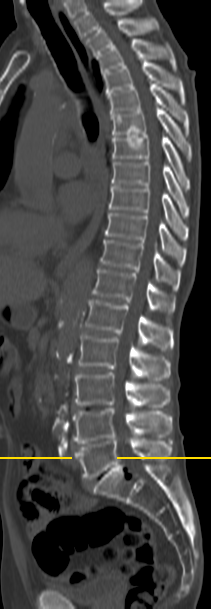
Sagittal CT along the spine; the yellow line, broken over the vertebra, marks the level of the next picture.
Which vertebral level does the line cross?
The line runs through the body of L5.
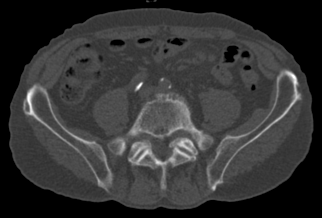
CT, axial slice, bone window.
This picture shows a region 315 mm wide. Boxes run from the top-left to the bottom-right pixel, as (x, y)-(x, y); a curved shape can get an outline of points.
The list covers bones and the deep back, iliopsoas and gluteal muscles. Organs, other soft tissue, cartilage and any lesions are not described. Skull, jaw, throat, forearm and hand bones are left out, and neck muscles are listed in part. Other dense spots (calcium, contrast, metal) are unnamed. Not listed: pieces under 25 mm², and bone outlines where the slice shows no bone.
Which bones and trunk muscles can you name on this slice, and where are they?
Structures:
- L5: (129, 95)-(202, 137) and outline (175, 148) (185, 152) (191, 159) (177, 165) (166, 163) (165, 188) (161, 188) (163, 168) (160, 165) (152, 168) (135, 164) (147, 149) (156, 159) (168, 162)
- Left iliac bone: outline (284, 68) (297, 78) (300, 99) (282, 119) (232, 157) (223, 172) (222, 182) (210, 190) (206, 169) (215, 158) (219, 143) (226, 135) (245, 134) (263, 121) (275, 102) (276, 75)
- Right iliac bone: outline (35, 83) (45, 85) (52, 111) (64, 128) (103, 149) (112, 174) (108, 191) (99, 187) (86, 160) (71, 145) (24, 113) (27, 91)
- Sacrum: (107, 138)-(126, 154) and (195, 134)-(212, 150) and (183, 140)-(194, 147) and (130, 143)-(137, 150)
- Left paraspinal muscles: (172, 166)-(203, 202)
- Right paraspinal muscles: (116, 166)-(157, 202)
- Left gluteus medius: outline (295, 106) (299, 106) (299, 116) (282, 144) (251, 170) (230, 176) (233, 160) (274, 128)
- Right gluteus medius: outline (35, 123) (85, 162) (89, 179) (81, 178) (53, 158) (33, 134) (32, 125)
- Left psoas muscle: (201, 89)-(237, 128)
- Left iliacus muscle: outline (272, 88) (274, 97) (271, 107) (262, 121) (248, 130) (232, 133) (230, 131) (233, 128) (245, 122) (253, 111) (266, 104)
- Right psoas muscle: (93, 89)-(128, 131)
- Right iliacus muscle: (75, 129)-(91, 136)